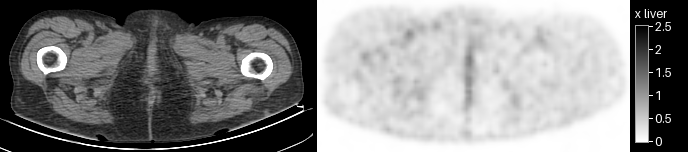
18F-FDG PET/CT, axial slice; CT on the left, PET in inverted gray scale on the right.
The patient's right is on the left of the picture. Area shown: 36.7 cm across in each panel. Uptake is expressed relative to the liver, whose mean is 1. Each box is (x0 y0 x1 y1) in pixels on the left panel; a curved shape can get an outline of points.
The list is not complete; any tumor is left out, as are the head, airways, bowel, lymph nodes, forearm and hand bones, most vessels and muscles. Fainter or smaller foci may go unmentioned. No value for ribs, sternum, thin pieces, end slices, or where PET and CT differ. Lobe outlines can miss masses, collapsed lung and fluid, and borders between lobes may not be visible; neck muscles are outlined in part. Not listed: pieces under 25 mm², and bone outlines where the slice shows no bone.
Level of the upper thighs, below the pelvic bones.
| Structure | Location | Uptake |
|---|---|---|
| left gluteus maximus | (192 86 260 123) | mean uptake 0.3 times the liver's |
| right gluteus maximus | (47 90 110 123) | mean uptake 0.4 times the liver's |
| left femur | (241 52 272 79) | mean uptake 0.4 times the liver's |
| right femur | (37 46 66 73) | mean uptake 0.6 times the liver's |